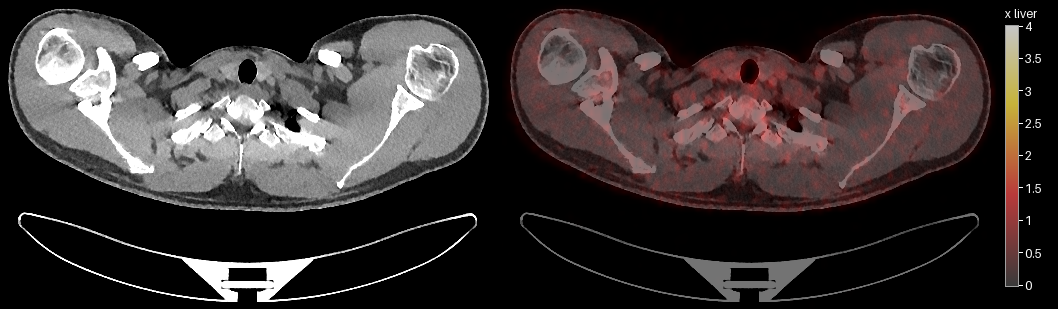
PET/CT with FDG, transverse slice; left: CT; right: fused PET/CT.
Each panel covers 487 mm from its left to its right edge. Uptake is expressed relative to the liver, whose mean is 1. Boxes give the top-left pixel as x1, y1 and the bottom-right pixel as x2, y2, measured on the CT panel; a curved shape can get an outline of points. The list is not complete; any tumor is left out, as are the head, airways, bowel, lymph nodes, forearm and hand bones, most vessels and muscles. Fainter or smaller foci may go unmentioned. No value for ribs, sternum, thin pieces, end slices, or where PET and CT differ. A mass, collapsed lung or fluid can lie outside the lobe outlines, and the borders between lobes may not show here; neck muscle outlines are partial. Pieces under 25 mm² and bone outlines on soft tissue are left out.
The slice passes through the thoracic inlet.
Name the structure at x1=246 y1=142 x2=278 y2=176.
Left paraspinal muscles, about 0.3 x liver.
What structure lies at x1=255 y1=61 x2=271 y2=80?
Left lobe of the thyroid.
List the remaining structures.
Right ribs: x1=211 y1=99 x2=225 y2=106 and x1=175 y1=105 x2=201 y2=118 and x1=171 y1=119 x2=211 y2=143
Right humerus: x1=35 y1=27 x2=85 y2=85; about 0.1 x liver
Vertebrae (parts of two levels): x1=227 y1=96 x2=263 y2=120 and outline 223,119 226,119 229,122 229,125 234,130 235,137 240,139 241,141 243,141 250,134 250,132 253,129 253,127 257,126 258,124 262,124 269,132 274,133 277,136 278,141 275,145 270,146 267,145 266,143 264,143 263,141 258,140 256,135 253,134 249,138 248,143 246,144 245,149 243,150 242,158 240,159 240,174 238,175 236,174 236,170 238,169 238,162 240,161 240,158 238,157 238,149 236,148 235,136 231,132 227,131 226,129 225,130 226,137 218,138 217,140 207,140 204,137 204,133 210,127 212,126 220,126 221,125 221,121; about 0.7 x liver
Right lobe of the thyroid: x1=221 y1=60 x2=240 y2=80
Left clavicle: x1=316 y1=49 x2=340 y2=66; about 0.2 x liver
Left ribs: x1=260 y1=101 x2=270 y2=108 and x1=296 y1=108 x2=319 y2=121 and x1=273 y1=124 x2=325 y2=150
Left humerus: x1=405 y1=43 x2=458 y2=98; about 0.2 x liver
Right clavicle: x1=134 y1=50 x2=160 y2=68; about 0.2 x liver
Upper lobe of the left lung: x1=283 y1=113 x2=303 y2=134
Left scapula: outline 398,84 403,84 413,95 423,99 423,105 407,112 374,157 355,169 339,188 338,182 349,170 371,156 384,140 392,120 392,103; about 0.5 x liver
Right paraspinal muscles: x1=202 y1=137 x2=236 y2=173; about 0.3 x liver
Right scapula: outline 99,45 110,55 115,78 107,99 107,127 113,139 148,168 148,172 137,174 131,169 106,134 80,111 78,98 68,89 82,71 99,67 96,48; about 0.4 x liver